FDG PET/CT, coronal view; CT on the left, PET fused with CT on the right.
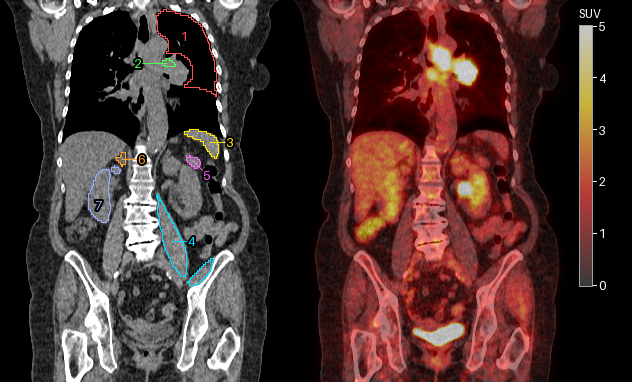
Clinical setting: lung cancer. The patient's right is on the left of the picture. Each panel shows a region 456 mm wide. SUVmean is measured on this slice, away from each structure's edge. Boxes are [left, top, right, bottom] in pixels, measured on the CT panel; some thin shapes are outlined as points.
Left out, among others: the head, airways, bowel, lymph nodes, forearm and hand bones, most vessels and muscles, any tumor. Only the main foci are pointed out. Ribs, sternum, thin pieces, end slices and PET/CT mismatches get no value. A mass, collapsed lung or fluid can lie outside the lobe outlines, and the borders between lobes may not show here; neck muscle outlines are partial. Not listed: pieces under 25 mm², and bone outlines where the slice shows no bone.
The plane lies in the middle of the trunk.
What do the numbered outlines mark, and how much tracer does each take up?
1: left upper lobe, SUVmean 0.6
2: pulmonary artery
3: spleen
4: left psoas and iliacus, SUVmean 0.9
5: pancreas, SUVmean 1.6
6: right adrenal gland
7: right kidney, SUVmean 2.8
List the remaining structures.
Left adrenal gland: [165, 150, 169, 156]
Urinary bladder: [149, 320, 172, 340] and [126, 331, 138, 338]; peak above SUV 5, the top of the scale
Left kidney: [162, 155, 202, 218]; SUVmean 2.8
Liver: [62, 131, 125, 222]; SUVmean 2.3
Left lower lobe: [168, 86, 221, 136]; SUVmean 0.5
Right lower lobe: [62, 75, 139, 145] and [117, 67, 130, 78] and [124, 84, 127, 87]; SUVmean 0.6
Right upper lobe: [70, 11, 136, 81]; SUVmean 0.6
Stomach: [171, 139, 176, 141]
Aorta: [147, 84, 167, 151] and [146, 37, 167, 66]; SUVmean 1.6 outside the focus
Right iliac artery: [114, 270, 122, 278]
Left iliac vein: outline 156,253 161,253 178,273 181,279 180,287 175,284 166,269 153,263; SUVmean 1.9
Right iliac vein: [121, 251, 131, 265] and [110, 279, 117, 295]; SUVmean 1.5
Portal and splenic vein: [184, 154, 188, 156]
Left gluteus medius: [213, 262, 242, 323]; SUVmean 1.6
Right gluteus medius: [54, 262, 75, 329]; SUVmean 1.1
Left gluteus minimus: [205, 285, 217, 325]
Right gluteus minimus: [67, 277, 87, 327]; SUVmean 1.1
Right iliopsoas: outline 118,200 120,200 120,205 122,206 122,218 120,219 122,250 120,251 118,267 109,279 108,293 104,293 88,276 85,262 101,279 106,278 103,253 107,228; SUVmean 1.0
Left ilium, acetabulum and ischium: outline 224,249 230,251 233,257 214,275 204,294 203,310 207,322 206,329 196,343 192,364 186,370 180,370 177,368 177,363 182,353 182,337 184,336 187,315 189,314 187,292 191,286 199,285 209,274 215,257; SUVmean 1.4
Right ilium, acetabulum and ischium: outline 68,251 77,253 82,260 87,276 105,294 108,300 111,351 116,365 111,372 107,372 100,364 98,345 93,340 93,333 85,319 91,306 88,299 88,290 81,275 65,259 64,257; SUVmean 1.3
Left clavicle: [186, 0, 191, 1]
Right clavicle: [87, 0, 95, 5]
Left femur: [207, 328, 239, 372]; SUVmean 1.1
Right femur: [62, 328, 92, 381]; SUVmean 1.1
Left humerus: [219, 0, 241, 8]; SUVmean 0.8
Right humerus: [40, 0, 65, 14]; SUVmean 0.9
Right scapula: [54, 9, 64, 18] and [74, 0, 80, 6]
Vertebrae (parts of 8 levels): [133, 0, 138, 1] and [143, 0, 148, 1] and [135, 4, 145, 8] and [133, 146, 149, 160] and [131, 165, 152, 181] and [124, 185, 155, 203] and [124, 204, 156, 222] and [123, 223, 157, 244] and [128, 240, 158, 259]; SUVmean 1.7
Right ribs: [103, 7, 113, 14] and [86, 17, 92, 21] and [76, 26, 81, 33] and [70, 39, 75, 46] and [67, 54, 72, 63] and [65, 71, 70, 78] and [64, 88, 69, 96] and [62, 107, 66, 115] and [58, 131, 61, 141] and [57, 157, 61, 166] and [62, 184, 63, 192]
Left ribs: [170, 6, 179, 10] and [191, 15, 198, 20] and [203, 22, 207, 29] and [207, 34, 212, 42] and [212, 49, 216, 57] and [217, 66, 221, 74] and [215, 82, 221, 93] and [215, 101, 221, 111] and [219, 124, 225, 136] and [224, 150, 228, 160] and [222, 178, 225, 184]
Increased uptake in or close to the urinary bladder lies at [124, 324, 174, 344]; peak above SUV 5, the top of the scale. Increased uptake in or close to the left kidney lies at [168, 182, 183, 196] and [187, 178, 191, 183]; highest among them: peak above SUV 5, the top of the scale.
Increased uptake at the edge of the aorta covers [137, 45, 162, 83] (peak above SUV 5, the top of the scale). There is a focus of increased uptake in the chest, left of the midline, next to the left upper lobe and the left lower lobe (peak above SUV 5, the top of the scale), at [163, 58, 188, 85].